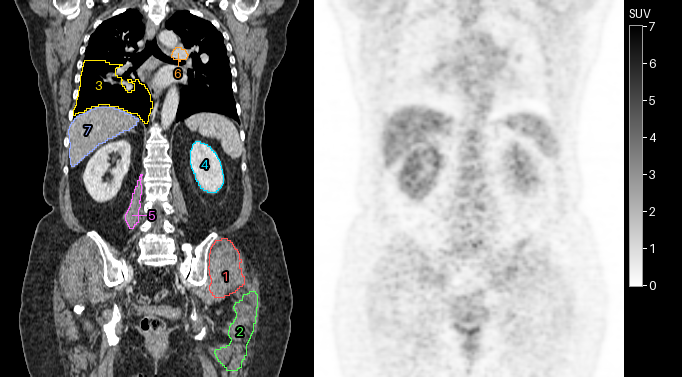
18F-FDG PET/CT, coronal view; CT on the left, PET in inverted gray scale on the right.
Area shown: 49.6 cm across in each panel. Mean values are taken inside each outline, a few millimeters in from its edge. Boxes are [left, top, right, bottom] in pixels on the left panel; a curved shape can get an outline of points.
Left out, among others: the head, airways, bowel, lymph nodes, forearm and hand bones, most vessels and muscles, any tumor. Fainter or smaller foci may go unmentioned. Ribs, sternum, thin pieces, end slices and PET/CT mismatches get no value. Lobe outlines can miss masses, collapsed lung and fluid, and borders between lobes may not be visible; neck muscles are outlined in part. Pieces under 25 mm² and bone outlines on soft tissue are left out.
The plane lies in the back part of the trunk.
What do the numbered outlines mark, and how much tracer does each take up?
1: left gluteus medius, SUVmean 1.2
2: left gluteus maximus, SUVmean 0.8
3: right lower lobe, SUVmean 0.6
4: left kidney, SUVmean 2.3
5: right psoas, SUVmean 1.0
6: pulmonary artery, SUVmean 2.1
7: liver, SUVmean 2.6
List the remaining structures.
Right adrenal gland: [130, 128, 136, 132]
Right kidney: [83, 139, 130, 202]; SUVmean 2.7
Left lower lobe: [176, 64, 238, 121]; SUVmean 0.5
Left upper lobe: [165, 11, 227, 72]; SUVmean 0.5
Right upper lobe: [85, 9, 143, 63]; SUVmean 0.6
Spleen: [184, 113, 241, 158]; SUVmean 2.0
Left atrium: [157, 77, 164, 83]
Aorta: [161, 86, 178, 128] and [159, 30, 176, 48]; SUVmean 2.0
Right gluteus maximus: [59, 306, 74, 337] and [71, 351, 86, 370]; SUVmean 0.8
Right gluteus medius: [60, 236, 100, 301]; SUVmean 1.0
Left psoas: [172, 174, 185, 218]; SUVmean 1.2
Left ilium: [188, 233, 217, 284]; SUVmean 1.9
Left ischium: [195, 326, 205, 338]
Left hip bone: [192, 309, 196, 320]
Right ilium: outline 88,231 95,231 111,256 119,261 122,278 120,282 112,286 105,284 103,257 97,244 87,235; SUVmean 1.6
Right hip bone: [103, 306, 119, 344]; SUVmean 1.1
Sacrum: [180, 244, 191, 277] and [145, 261, 172, 265] and [123, 264, 126, 273]
Left clavicle: [206, 0, 213, 3]
Right clavicle: [102, 0, 107, 3]
Right femur: [74, 306, 83, 314]
Left humerus: [234, 0, 257, 16]; SUVmean 0.9
Right humerus: [53, 0, 78, 16]; SUVmean 1.1
Left scapula: [232, 4, 247, 22] and [220, 0, 227, 8]; SUVmean 1.3
Right scapula: [67, 8, 78, 20] and [86, 0, 92, 8]
Vertebrae (parts of 10 levels): [146, 0, 167, 5] and [148, 6, 164, 18] and [151, 17, 161, 23] and [147, 128, 165, 142] and [145, 144, 170, 160] and [143, 165, 170, 179] and [145, 182, 170, 200] and [143, 203, 151, 211] and [164, 203, 172, 213] and [140, 221, 149, 230] and [164, 221, 174, 232] and [145, 233, 163, 237] and [139, 238, 174, 258] and [183, 244, 187, 247]; SUVmean 2.1
Right ribs: [112, 9, 124, 16] and [93, 21, 100, 27] and [84, 36, 89, 42] and [80, 47, 84, 53] and [77, 62, 81, 68] and [74, 75, 79, 82] and [73, 90, 77, 98] and [69, 111, 72, 121] and [64, 137, 67, 145] and [63, 165, 67, 173]
Left ribs: [190, 11, 202, 16] and [212, 21, 218, 27] and [223, 32, 227, 38] and [226, 43, 231, 52] and [229, 56, 234, 63] and [231, 68, 236, 76] and [232, 83, 236, 93] and [236, 103, 239, 115] and [240, 131, 244, 140] and [242, 163, 246, 170]
There is increased uptake outside the named organs at [154, 330, 159, 333] (peak SUV 4.4 in this picture).